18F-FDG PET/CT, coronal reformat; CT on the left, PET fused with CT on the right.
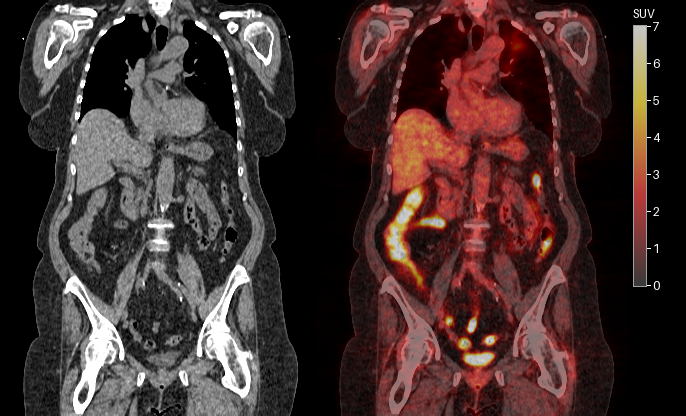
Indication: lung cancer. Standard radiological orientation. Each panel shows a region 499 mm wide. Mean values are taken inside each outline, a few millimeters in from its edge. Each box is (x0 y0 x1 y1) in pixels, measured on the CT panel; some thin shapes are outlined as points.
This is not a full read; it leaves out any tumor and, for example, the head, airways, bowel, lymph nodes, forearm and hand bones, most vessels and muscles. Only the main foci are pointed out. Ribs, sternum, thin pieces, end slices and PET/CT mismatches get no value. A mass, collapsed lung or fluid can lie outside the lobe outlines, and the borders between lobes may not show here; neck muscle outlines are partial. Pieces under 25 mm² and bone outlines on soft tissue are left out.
The plane lies in the middle of the trunk.
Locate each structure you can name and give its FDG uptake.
Anatomy and uptake:
Left adrenal gland: (179 171 181 179)
Urinary bladder: (147 350 179 366); peak above SUV 7, the top of the scale
Liver: (75 109 152 194); SUVmean 3.2
Left lower lobe: (212 107 235 140)
Right lower lobe: outline 94,103 102,103 103,105 103,108 91,108 90,110 87,110 85,111 84,113 82,114 81,117 79,118 79,121 79,118 80,117 80,112 82,111 82,109 83,109 84,107 87,107 88,105 93,105 and (117 114 121 115)
Right middle lobe: (82 82 130 113); SUVmean 0.5, well below the liver
Left upper lobe: (183 22 234 113); SUVmean 0.7, well below the liver
Right upper lobe: (84 15 150 87) and (145 17 154 31); SUVmean 0.6, well below the liver
Pancreas: (192 167 205 175) and (136 187 140 196)
Stomach: (176 142 212 160); SUVmean 2.2, below the liver
Myocardium: outline 181,96 193,96 203,103 205,111 204,126 193,136 177,136 169,130 168,118 172,125 180,131 192,131 199,125 199,107 191,100 179,100; SUVmean 1.6, below the liver
Left atrium: (168 99 176 108)
Right atrium: (129 96 164 136); SUVmean 2.4, below the liver
Left ventricle: (164 99 199 130); SUVmean 2.5, below the liver
Aorta: (157 157 173 209) and (155 37 187 61) and (154 96 161 106) and (145 81 152 91); SUVmean 2.2, below the liver
Left iliac artery: (177 283 194 308)
Right iliac artery: (135 279 142 289) and (122 309 126 318)
Left iliac vein: outline 155,270 161,270 167,274 174,283 177,291 172,289 166,282 159,278 155,273 and (190 309 196 321)
Right common iliac vein: (143 262 149 278)
Right external iliac vein: (122 319 128 327)
Inferior vena cava: (139 133 153 151) and (140 187 147 213)
Portal and splenic vein: (112 161 142 173) and (186 167 190 170); SUVmean 1.8, below the liver
Pulmonary artery: (148 62 180 81); SUVmean 2.2, below the liver
Left gluteus medius: (237 283 252 333); SUVmean 0.9
Right gluteus medius: (62 300 78 342); SUVmean 1.0
Left gluteus minimus: outline 232,298 236,300 234,309 235,325 243,335 243,340 229,327 227,315; SUVmean 0.8
Right gluteus minimus: (74 298 89 349); SUVmean 0.7
Left iliopsoas: (179 253 228 316); SUVmean 0.8
Right iliopsoas: outline 135,255 137,255 135,273 128,299 123,305 118,318 115,321 110,321 94,306 88,295 88,290 107,304 111,304 115,297 117,281 122,270; SUVmean 0.9
Left ilium and acetabulum: outline 235,264 243,266 248,275 248,280 238,284 229,296 224,317 224,323 229,330 228,334 214,334 208,340 205,340 201,345 201,355 197,355 197,341 199,340 204,320 216,306 227,288 229,277; SUVmean 0.9
Left inferior pubic (ischiopubic) ramus: (178 369 187 385)
Right ilium and acetabulum: outline 72,275 76,275 76,278 79,279 96,310 114,326 121,341 123,359 120,359 117,350 115,351 107,342 92,342 90,335 93,331 93,326 84,305 76,293 70,289 65,291 66,283; SUVmean 0.9
Right inferior pubic (ischiopubic) ramus: (136 373 143 385)
Left clavicle: (220 11 249 18); SUVmean 1.0
Right clavicle: (69 7 95 18); SUVmean 1.2
Left femur: (205 334 251 398); SUVmean 0.7
Right femur: (73 339 115 413); SUVmean 0.8
Left humerus: (244 21 272 65); SUVmean 0.6
Right humerus: (44 19 73 68); SUVmean 0.8
Left scapula: (227 19 237 33) and (251 11 260 20); SUVmean 1.1
Right scapula: (71 17 91 40) and (56 6 67 12); SUVmean 1.2
Vertebrae (parts of four levels): (148 0 172 10) and (155 11 166 16) and (152 225 166 243) and (156 247 166 250); SUVmean 2.2
Right ribs: (113 17 123 23) and (98 30 106 36) and (90 47 93 53) and (85 64 89 70) and (80 81 84 87) and (77 96 81 102) and (75 112 79 119) and (72 135 76 143) and (71 163 74 173) and (68 193 70 200)
Left ribs: (195 21 205 29) and (213 36 219 40) and (224 51 228 57) and (229 67 231 74) and (232 84 235 93) and (235 101 238 108) and (236 118 239 125) and (237 141 240 151) and (238 167 242 175) and (243 193 246 198)
There is also increased uptake at (71 206 96 267) and (216 174 223 186) (brightest of these: peak above SUV 7, the top of the scale), outside the named organs. Uptake is also increased at (103 217 128 226), (90 189 104 207), (151 319 159 331) and (143 337 152 348) (brightest of these: peak above SUV 7, the top of the scale).